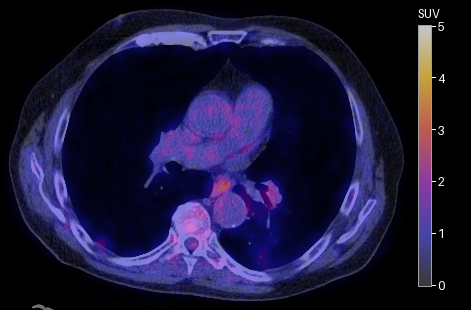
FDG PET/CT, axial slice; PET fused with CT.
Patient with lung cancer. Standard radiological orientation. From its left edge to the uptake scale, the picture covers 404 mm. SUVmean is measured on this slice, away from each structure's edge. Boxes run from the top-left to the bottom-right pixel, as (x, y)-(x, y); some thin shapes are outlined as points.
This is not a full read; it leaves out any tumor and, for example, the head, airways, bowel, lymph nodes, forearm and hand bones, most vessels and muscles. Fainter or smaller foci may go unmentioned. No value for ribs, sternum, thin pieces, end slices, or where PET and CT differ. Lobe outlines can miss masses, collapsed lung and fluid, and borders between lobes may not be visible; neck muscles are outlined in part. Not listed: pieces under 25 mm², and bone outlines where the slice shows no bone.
Thoracic level.
| Structure | Location | Uptake |
|---|---|---|
| left lower lobe | (220, 138)-(354, 269) | SUVmean about 0.4 |
| right lower lobe | (64, 158)-(211, 255) | SUVmean about 0.3 |
| right middle lobe | (77, 70)-(177, 161) | SUVmean about 0.2 |
| left upper lobe | (231, 47)-(354, 180) | SUVmean about 0.3 |
| right upper lobe | (97, 44)-(233, 121) and outline (84, 89) (83, 105) (76, 118) (80, 137) (89, 146) (114, 157) (87, 157) (63, 168) (67, 126) | SUVmean about 0.2 |
| aorta | (189, 93)-(231, 132) and (214, 192)-(247, 228) | SUVmean about 1.3 |
| pulmonary artery | outline (252, 86) (260, 87) (271, 101) (270, 114) (256, 137) (232, 149) (213, 165) (202, 168) (189, 168) (177, 161) (163, 160) (160, 150) (166, 144) (196, 146) (223, 138) (234, 120) (237, 96) | SUVmean about 1.3 |
| left deep back muscles | (195, 261)-(233, 285) | SUVmean about 0.9 |
| right deep back muscles | (149, 258)-(185, 277) | SUVmean about 1.2 |
| left scapula | outline (369, 200) (373, 200) (374, 204) (368, 214) (351, 236) (339, 242) (338, 240) (356, 224) (360, 212) | - |
| right scapula | outline (33, 155) (43, 173) (42, 190) (49, 201) (62, 212) (64, 221) (51, 210) (41, 195) (38, 178) (31, 167) | - |
| sternum | (208, 30)-(246, 43) | - |
| vertebrae (parts of two levels) | outline (188, 202) (196, 202) (208, 213) (210, 232) (207, 236) (207, 246) (220, 259) (222, 263) (220, 268) (215, 268) (202, 254) (194, 254) (200, 245) (194, 235) (183, 239) (183, 246) (187, 252) (177, 251) (170, 257) (161, 260) (163, 256) (170, 255) (178, 243) (178, 230) (172, 218) (178, 207) and (184, 256)-(196, 271) | SUVmean about 1.6 |
| right ribs | (118, 40)-(135, 50) and (55, 112)-(68, 151) and (55, 175)-(66, 206) and (72, 224)-(94, 254) and outline (170, 230) (175, 234) (175, 242) (150, 262) (124, 265) (112, 260) (133, 258) (150, 252) (168, 238) | - |
| left ribs | (349, 92)-(362, 145) and (340, 182)-(357, 215) and outline (213, 233) (221, 249) (230, 258) (246, 269) (267, 275) (267, 280) (252, 280) (225, 265) (209, 244) and outline (326, 236) (330, 237) (325, 248) (310, 263) (300, 269) (295, 269) (301, 265) (301, 256) | - |
There is a focus of increased uptake in the chest, left of the midline, next to the aorta (peak SUV 2.9 in this picture), at (220, 181)-(228, 189).